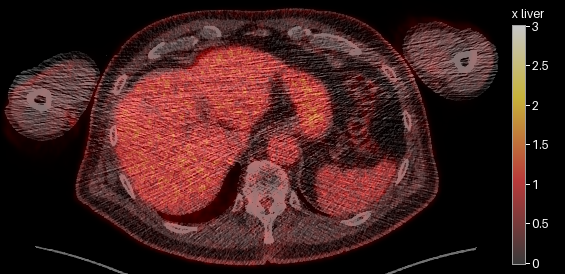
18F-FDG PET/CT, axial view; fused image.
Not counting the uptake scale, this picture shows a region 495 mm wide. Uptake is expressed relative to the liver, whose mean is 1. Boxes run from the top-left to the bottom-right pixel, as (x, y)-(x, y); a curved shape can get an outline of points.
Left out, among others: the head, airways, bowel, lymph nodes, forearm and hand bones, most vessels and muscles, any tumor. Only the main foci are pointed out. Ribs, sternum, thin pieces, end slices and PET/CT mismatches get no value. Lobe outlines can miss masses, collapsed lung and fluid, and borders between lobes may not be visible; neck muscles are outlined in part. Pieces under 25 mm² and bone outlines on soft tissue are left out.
Level of the lung bases and upper abdomen.
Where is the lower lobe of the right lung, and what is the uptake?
Outline (235, 164) (238, 165) (238, 177) (234, 198) (220, 214) (198, 223) (178, 223) (161, 217) (159, 213) (188, 215) (208, 205); about 0.3 x liver.
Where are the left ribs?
At (352, 48)-(359, 55) and (383, 67)-(396, 80) and (403, 111)-(410, 129) and (396, 158)-(407, 183) and (289, 192)-(297, 205) and (340, 211)-(368, 225).
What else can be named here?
Left paraspinal muscles: (274, 216)-(332, 244); about 0.3 x liver
Right humerus: (26, 88)-(51, 111); about 0.3 x liver
IVC: (227, 139)-(243, 154)
Liver: (115, 49)-(286, 214); here 1.0 times the whole liver's mean
Right paraspinal muscles: (203, 217)-(262, 244); about 0.3 x liver
Stomach with its contents: (276, 70)-(332, 143); about 1.1 x liver
Lower lobe of the left lung: (296, 190)-(314, 210)
Portal or splenic vein: (332, 153)-(338, 161)
Vertebrae (parts of two levels): (245, 160)-(287, 210) and outline (250, 209) (265, 215) (280, 210) (280, 214) (273, 219) (270, 226) (273, 240) (271, 242) (265, 242) (265, 226) (256, 215) (248, 212); about 0.4 x liver
Left humerus: (452, 50)-(476, 72); about 0.2 x liver
Spleen: (313, 161)-(393, 214); about 0.8 x liver
Aorta: (265, 136)-(297, 164); about 0.9 x liver
Right ribs: (149, 49)-(154, 57) and (114, 75)-(126, 93) and (110, 126)-(116, 145) and (120, 175)-(134, 198) and (235, 194)-(243, 207) and (165, 223)-(196, 233)